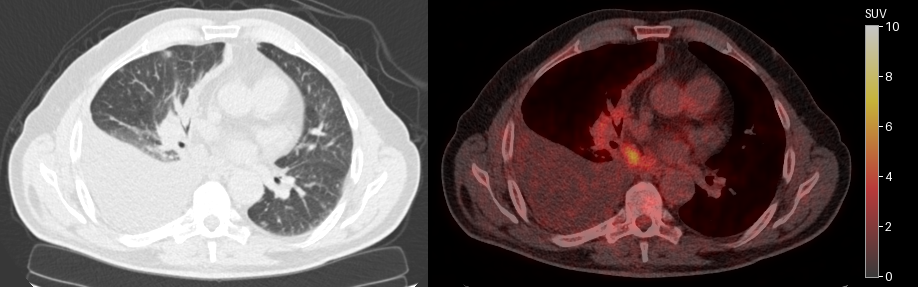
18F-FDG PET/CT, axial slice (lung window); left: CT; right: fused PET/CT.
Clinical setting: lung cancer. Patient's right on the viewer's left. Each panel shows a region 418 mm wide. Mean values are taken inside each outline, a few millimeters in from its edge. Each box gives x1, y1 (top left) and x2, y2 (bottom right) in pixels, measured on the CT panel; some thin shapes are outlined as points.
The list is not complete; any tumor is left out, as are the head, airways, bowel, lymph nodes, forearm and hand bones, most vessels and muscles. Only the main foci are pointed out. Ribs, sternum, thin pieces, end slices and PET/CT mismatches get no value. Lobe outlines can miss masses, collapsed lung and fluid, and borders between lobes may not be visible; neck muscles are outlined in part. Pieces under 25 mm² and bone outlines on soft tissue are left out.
The slice passes through the chest.
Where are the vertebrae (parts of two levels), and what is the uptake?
At x1=174 y1=182 x2=247 y2=243 and x1=208 y1=241 x2=215 y2=260; SUVmean about 2.0.
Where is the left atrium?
At x1=229 y1=139 x2=248 y2=154.
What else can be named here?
Left deep back muscles: x1=217 y1=239 x2=262 y2=260; SUVmean about 1.0
Right deep back muscles: x1=163 y1=238 x2=207 y2=258; SUVmean about 1.1
Aorta: x1=217 y1=82 x2=253 y2=115 and x1=228 y1=170 x2=262 y2=205; SUVmean about 1.7
Left upper lobe: x1=257 y1=42 x2=352 y2=171; SUVmean about 0.6
Right ribs: outline 145,42 147,52 126,61 102,80 103,75 112,65 130,55 135,48 139,45 142,46 and x1=71 y1=122 x2=81 y2=161 and x1=77 y1=181 x2=96 y2=221 and outline 190,209 191,219 180,223 172,234 144,245 128,245 122,240 126,236 144,235 158,230 183,217
Left scapula: outline 384,173 385,180 378,190 368,198 360,213 353,221 342,226 359,210 368,185
Right scapula: outline 41,164 55,173 62,197 84,218 84,222 68,210 56,189 43,177 40,171
Sternum: x1=202 y1=25 x2=239 y2=38
Left ribs: x1=291 y1=44 x2=324 y2=72 and x1=343 y1=101 x2=356 y2=129 and x1=351 y1=150 x2=361 y2=183 and outline 342,204 341,214 324,235 308,245 294,245 307,241 and x1=231 y1=211 x2=239 y2=220
Main pulmonary artery: x1=256 y1=78 x2=285 y2=112; SUVmean about 1.6
There is a focus of increased uptake in the chest, near the midline (peak SUV 6.1 in this picture), at x1=190 y1=143 x2=220 y2=169. Focal uptake in the chest, right of the midline, at x1=165 y1=117 x2=175 y2=147: peak SUV 4.0 in this picture. Focal uptake in the chest, right of the midline, at x1=180 y1=111 x2=191 y2=119: peak SUV 3.6 in this picture.